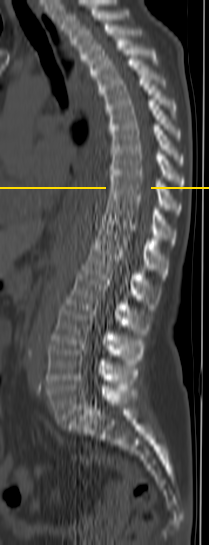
Sagittal CT along the spine; the yellow line, broken over the vertebra, marks the level of the next picture.
The line runs through the body of T10.
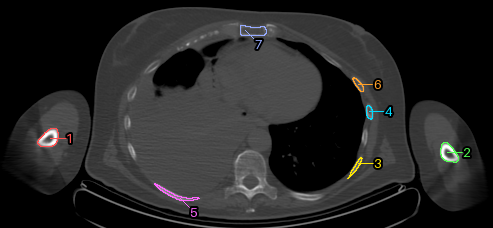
CT, axial slice, bone window.
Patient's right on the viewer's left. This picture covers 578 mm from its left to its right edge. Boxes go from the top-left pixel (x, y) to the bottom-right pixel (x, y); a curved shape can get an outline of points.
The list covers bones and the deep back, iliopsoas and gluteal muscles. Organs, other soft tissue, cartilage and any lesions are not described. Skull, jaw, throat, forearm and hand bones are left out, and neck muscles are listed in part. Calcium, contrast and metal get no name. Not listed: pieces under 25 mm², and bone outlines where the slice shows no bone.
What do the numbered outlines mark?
1: right humerus
2: left humerus
3: left rib 9
4: left rib 7
5: right rib 10
6: left rib 6
7: sternum
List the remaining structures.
T10: (225, 150) to (276, 199)
Left rib 5: (323, 55) to (340, 67)
Left rib 8: (362, 130) to (367, 145)
Left rib 10: (288, 192) to (322, 200)
Right rib 6: (144, 61) to (158, 73)
Right rib 7: (127, 87) to (135, 100)
Right rib 8: (124, 115) to (129, 129)
Right rib 9: (128, 143) to (135, 160)
Left paraspinal muscles: (254, 197) to (292, 209)
Right paraspinal muscles: (208, 195) to (245, 209)